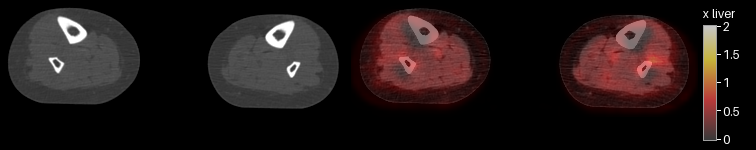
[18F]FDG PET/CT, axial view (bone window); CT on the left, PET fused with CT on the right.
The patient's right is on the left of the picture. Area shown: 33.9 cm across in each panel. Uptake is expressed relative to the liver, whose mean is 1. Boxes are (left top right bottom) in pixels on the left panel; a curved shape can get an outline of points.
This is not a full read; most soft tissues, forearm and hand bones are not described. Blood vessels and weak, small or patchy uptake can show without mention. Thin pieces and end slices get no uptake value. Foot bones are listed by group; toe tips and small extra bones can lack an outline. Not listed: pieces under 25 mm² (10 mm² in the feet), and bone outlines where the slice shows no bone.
The slice passes through the lower legs.
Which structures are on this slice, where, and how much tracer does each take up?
| Structure | Location | Uptake |
|---|---|---|
| left fibula | (286 61 300 77) | - |
| right fibula | (48 56 64 73) | - |
| left tibia | (265 20 294 49) | about 0.2 x liver |
| right tibia | (57 16 87 44) | about 0.2 x liver |